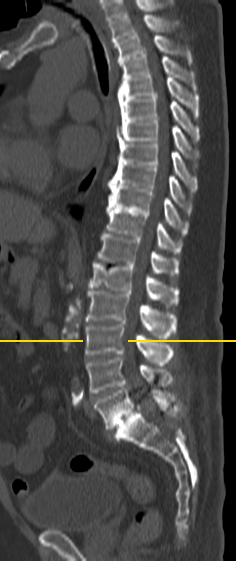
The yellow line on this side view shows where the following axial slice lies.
The slice is at L3.
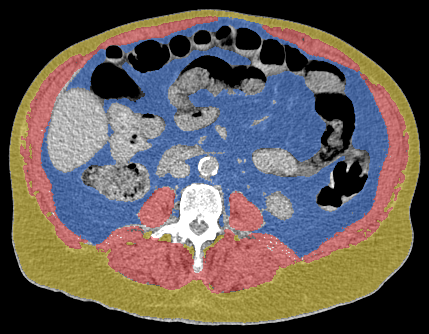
Transverse CT slice, soft-tissue window, with three tissues tinted.
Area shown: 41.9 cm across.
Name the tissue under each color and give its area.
Blue: visceral fat, 278 cm²
Yellow: subcutaneous fat, 244 cm²
Red: skeletal muscle, 192 cm²